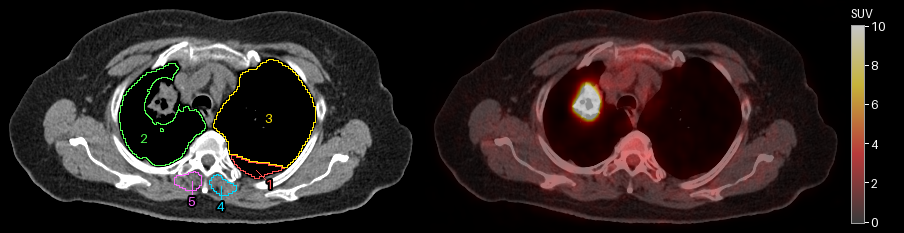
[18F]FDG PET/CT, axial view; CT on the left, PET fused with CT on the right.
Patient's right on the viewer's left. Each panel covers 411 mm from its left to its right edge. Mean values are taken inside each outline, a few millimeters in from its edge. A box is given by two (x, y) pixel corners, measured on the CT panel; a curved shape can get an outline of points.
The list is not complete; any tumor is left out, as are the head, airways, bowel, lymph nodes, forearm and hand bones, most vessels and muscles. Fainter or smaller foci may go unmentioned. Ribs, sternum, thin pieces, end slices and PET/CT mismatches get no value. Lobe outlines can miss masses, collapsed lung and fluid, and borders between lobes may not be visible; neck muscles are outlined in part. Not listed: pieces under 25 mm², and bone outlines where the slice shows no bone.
Chest.
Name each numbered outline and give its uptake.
1: lower lobe of the left lung
2: upper lobe of the right lung, mean SUV 0.7
3: upper lobe of the left lung, mean SUV 0.5
4: left paraspinal muscles, mean SUV 1.0
5: right paraspinal muscles, mean SUV 1.1
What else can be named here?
Left scapula: outline (336, 154) (345, 155) (347, 159) (334, 162) (327, 175) (297, 189) (294, 199) (267, 194) (276, 189) (289, 189) (309, 183) (327, 170)
Right scapula: outline (78, 137) (85, 140) (90, 154) (97, 161) (111, 170) (138, 175) (148, 184) (138, 182) (126, 187) (117, 186) (118, 177) (114, 173) (94, 162) (83, 145) (73, 145) (70, 142)
Sternum: (190, 44)-(247, 64)
Vertebrae (parts of two levels): (194, 131)-(222, 148) and outline (220, 148) (221, 162) (232, 171) (233, 181) (226, 179) (218, 170) (208, 173) (216, 162) (212, 153) (203, 153) (199, 157) (202, 170) (196, 167) (179, 174) (180, 168) (192, 160) (197, 151) and (202, 182)-(207, 191)
Right ribs: (153, 51)-(168, 68) and (111, 86)-(124, 121) and outline (114, 137) (132, 157) (154, 168) (164, 168) (180, 161) (189, 154) (191, 148) (193, 154) (177, 171) (149, 173) (132, 165) (123, 156)
Left ribs: (289, 61)-(305, 82) and (317, 99)-(324, 121) and outline (314, 135) (315, 142) (309, 153) (287, 178) (270, 187) (257, 187) (257, 183) (273, 179) (292, 165) and (224, 151)-(240, 177)
Focal uptake in the right lung field, in or next to the upper lobe of the right lung, at (146, 80)-(177, 122): peak above the display maximum of SUV 10.